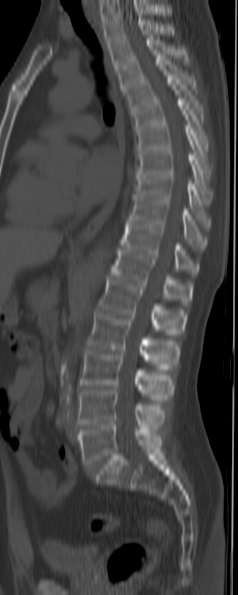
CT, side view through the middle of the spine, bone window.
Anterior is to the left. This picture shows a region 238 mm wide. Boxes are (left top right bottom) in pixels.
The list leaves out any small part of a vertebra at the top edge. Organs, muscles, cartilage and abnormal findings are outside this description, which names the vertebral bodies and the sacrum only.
T1: (100 0 120 14) (cut by the top edge). The T2 vertebra is at (103 19 124 39). The T3 vertebra is at (110 40 131 64). T4 at (117 63 142 85). T5 at (127 83 153 106). T6 at (135 105 164 129). T7: (138 125 170 149). T8: (140 150 173 174). T9 at (137 175 173 194). T10: (132 195 168 224). T11: (125 225 161 254). The T12 vertebra is at (115 250 153 281). The L1 vertebra is at (101 283 141 314). L2 at (90 315 129 349). The L3 vertebra is at (81 355 121 384). L4 at (79 390 116 424). L5 at (79 425 115 461). The sacrum and coccyx are at (96 450 194 584).